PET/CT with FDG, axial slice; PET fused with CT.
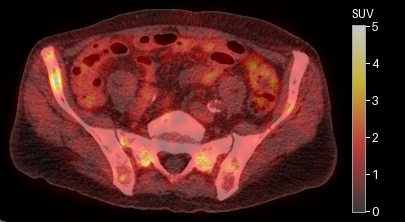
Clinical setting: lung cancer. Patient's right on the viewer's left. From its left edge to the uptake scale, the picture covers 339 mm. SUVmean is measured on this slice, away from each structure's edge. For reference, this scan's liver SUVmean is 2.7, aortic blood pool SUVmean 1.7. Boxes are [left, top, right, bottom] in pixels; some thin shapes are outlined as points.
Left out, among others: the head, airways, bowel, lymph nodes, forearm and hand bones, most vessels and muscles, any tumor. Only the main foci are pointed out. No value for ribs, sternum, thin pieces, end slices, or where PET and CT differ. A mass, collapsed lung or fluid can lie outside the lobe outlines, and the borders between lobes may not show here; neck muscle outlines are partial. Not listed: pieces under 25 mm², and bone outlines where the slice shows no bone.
The slice passes through the pelvis.
[{"structure": "left iliac artery", "location": "[208, 99, 224, 111]"}, {"structure": "right iliac artery", "location": "[139, 87, 156, 98]"}, {"structure": "left iliac vein", "location": "[190, 102, 213, 121]", "uptake": "SUVmean 1.4, below the liver"}, {"structure": "right iliac vein", "location": "[128, 98, 146, 114]"}, {"structure": "left deep back muscles", "location": "[177, 175, 212, 197]", "uptake": "SUVmean 0.9"}, {"structure": "right deep back muscles", "location": "[137, 170, 166, 194]", "uptake": "SUVmean 1.1"}, {"structure": "right gluteus maximus", "location": "outline 71,158 79,159 103,173 106,181 100,183 74,168 68,161"}, {"structure": "left gluteus medius", "location": "outline 313,79 320,85 321,108 310,137 279,155 263,171 247,177 245,170 254,153 265,139 298,114 308,84", "uptake": "SUVmean 1.1"}, {"structure": "right gluteus medius", "location": "outline 28,84 35,85 54,115 69,122 98,147 106,158 107,169 93,165 72,149 42,137 34,129 25,106", "uptake": "SUVmean 1.1"}, {"structure": "right gluteus minimus", "location": "outline 40,65 43,65 46,72 50,92 64,114 57,112 48,103 40,89"}, {"structure": "left psoas", "location": "[219, 78, 244, 111]", "uptake": "SUVmean 1.1"}, {"structure": "left iliacus", "location": "outline 288,65 289,101 284,111 258,131 239,131 242,122 264,124 270,120 281,94"}, {"structure": "right psoas", "location": "[108, 72, 136, 109]", "uptake": "SUVmean 1.0"}, {"structure": "right iliacus", "location": "outline 64,82 77,109 94,115 109,116 112,124 99,126 80,117 65,97"}, {"structure": "left ilium", "location": "outline 294,52 307,56 295,103 289,114 256,144 244,162 235,191 221,200 217,197 216,178 222,162 233,149 234,135 264,132 288,106", "uptake": "SUVmean 1.7"}, {"structure": "right ilium", "location": "outline 45,47 53,49 64,97 70,108 93,127 112,130 129,158 133,170 130,194 114,185 110,162 96,139 57,101 47,64 40,54", "uptake": "SUVmean 1.8 outside the focus"}, {"structure": "sacrum", "location": "outline 119,130 171,142 200,141 204,144 227,136 232,141 226,152 215,156 212,168 202,171 193,166 171,181 152,161 146,166 137,163 133,149 122,145 117,137", "uptake": "SUVmean 2.0"}, {"structure": "vertebra", "location": "[148, 112, 204, 138]", "uptake": "SUVmean 1.6"}]
Focal uptake in the right ilium, at [53, 76, 58, 86]: peak above SUV 5, the top of the scale.